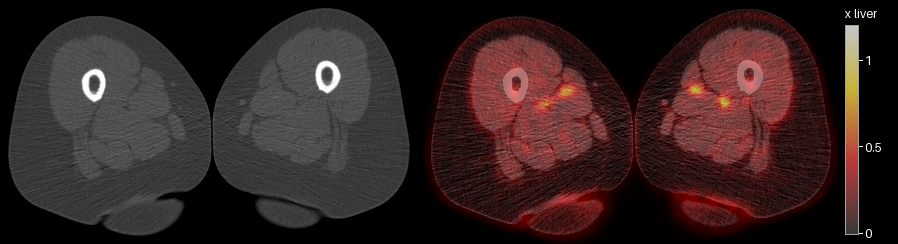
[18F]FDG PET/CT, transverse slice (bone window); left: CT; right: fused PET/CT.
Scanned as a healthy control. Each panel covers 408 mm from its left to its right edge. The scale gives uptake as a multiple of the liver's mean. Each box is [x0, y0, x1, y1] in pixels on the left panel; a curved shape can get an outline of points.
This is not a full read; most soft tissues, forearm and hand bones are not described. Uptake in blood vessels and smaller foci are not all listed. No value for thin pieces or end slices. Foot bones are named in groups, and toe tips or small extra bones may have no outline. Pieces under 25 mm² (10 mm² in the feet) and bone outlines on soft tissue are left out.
Thigh level.
Anatomy and uptake:
- Left femur: [314, 59, 341, 93]; about 0.2 x liver
- Right femur: [81, 67, 106, 102]; about 0.3 x liver